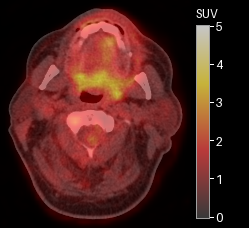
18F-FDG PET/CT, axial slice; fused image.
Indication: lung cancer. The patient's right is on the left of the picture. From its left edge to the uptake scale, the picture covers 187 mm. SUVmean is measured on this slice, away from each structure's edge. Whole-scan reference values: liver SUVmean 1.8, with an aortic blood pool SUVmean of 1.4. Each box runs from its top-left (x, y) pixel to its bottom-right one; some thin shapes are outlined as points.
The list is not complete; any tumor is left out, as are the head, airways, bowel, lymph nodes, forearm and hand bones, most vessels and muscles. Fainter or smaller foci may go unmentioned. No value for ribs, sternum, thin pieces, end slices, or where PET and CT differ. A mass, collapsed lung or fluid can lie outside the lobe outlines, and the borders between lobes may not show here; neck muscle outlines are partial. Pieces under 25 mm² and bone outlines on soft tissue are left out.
Level of the upper cervical spine.
| Structure | Location | Uptake |
|---|---|---|
| cervical vertebrae (parts of two levels) | (67, 110) to (106, 130) and (107, 116) to (112, 130) | SUVmean about 1.7 |
Increased uptake at the level of the upper neck, near the midline, in front of the spine covers (73, 69) to (131, 98) (peak SUV 3.7 in this picture).